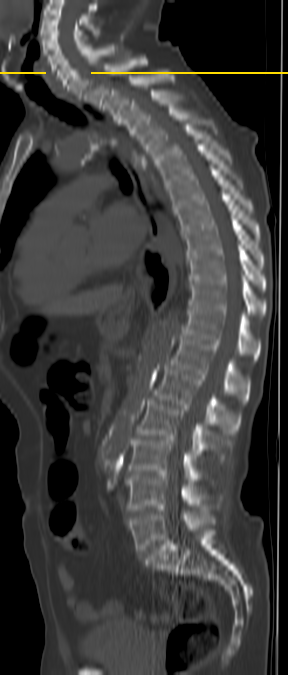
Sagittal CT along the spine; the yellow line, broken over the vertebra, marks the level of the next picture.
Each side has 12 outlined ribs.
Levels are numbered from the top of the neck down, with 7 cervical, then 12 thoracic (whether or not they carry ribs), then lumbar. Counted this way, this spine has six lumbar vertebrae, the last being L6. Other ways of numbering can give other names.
The slice is at C6.
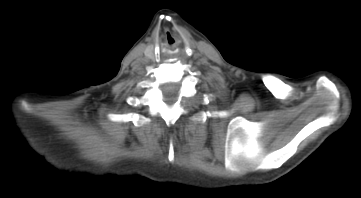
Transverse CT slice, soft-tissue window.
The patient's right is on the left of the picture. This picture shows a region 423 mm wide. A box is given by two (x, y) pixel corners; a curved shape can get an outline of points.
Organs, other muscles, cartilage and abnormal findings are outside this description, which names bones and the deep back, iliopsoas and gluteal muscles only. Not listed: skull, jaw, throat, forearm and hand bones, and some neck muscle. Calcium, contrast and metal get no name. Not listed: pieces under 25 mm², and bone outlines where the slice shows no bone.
| Structure | Location |
|---|---|
| C6 vertebra | (145, 62)-(198, 80) |
| part of C7 | (138, 75)-(169, 90) and (180, 76)-(197, 91) and (173, 77)-(180, 80) |
| part of T1 | outline (191, 87) (202, 92) (207, 103) (202, 103) (194, 96) (186, 98) (180, 104) (185, 111) (172, 124) (168, 125) (147, 104) (135, 105) (137, 98) (148, 91) (158, 90) (161, 101) (172, 106) (177, 102) (180, 92) |
| part of T2 | (134, 115)-(149, 126) and (194, 112)-(205, 122) and (169, 145)-(172, 161) |
| left 2nd rib | (215, 112)-(226, 116) |
| right 2nd rib | (112, 114)-(137, 120) |
| left clavicle | (264, 77)-(294, 98) |
| left scapula | outline (321, 78) (332, 83) (338, 93) (337, 109) (331, 122) (308, 134) (295, 151) (277, 166) (259, 167) (254, 160) (242, 157) (235, 159) (230, 169) (227, 168) (227, 133) (232, 121) (235, 123) (239, 120) (245, 125) (258, 126) (258, 141) (263, 153) (278, 150) (309, 122) (325, 114) (319, 104) (316, 89) |
| left deep back muscles | (177, 116)-(204, 153) |
| right deep back muscles | (138, 117)-(163, 150) |